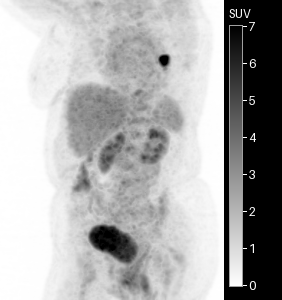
MIP of an FDG PET scan, left anterior oblique view, rotated 45°, from the shoulders to the upper thighs; darker means more uptake.
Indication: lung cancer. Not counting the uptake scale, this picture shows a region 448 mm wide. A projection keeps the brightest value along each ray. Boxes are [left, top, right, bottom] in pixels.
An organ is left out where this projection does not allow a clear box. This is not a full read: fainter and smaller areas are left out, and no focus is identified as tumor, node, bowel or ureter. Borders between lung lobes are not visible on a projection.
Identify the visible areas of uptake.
Liver, [62, 84, 136, 165], projected value about SUV 2.9. The spleen is at [148, 94, 186, 138], projected value about SUV 2.4. The left kidney is at [134, 122, 171, 168], peak SUV 5.5 in this picture. The right kidney is at [89, 130, 129, 177], peak SUV 5.3 in this picture. Urinary bladder, [86, 224, 140, 269], peak over SUV 7, where the scale ends.
Focal uptake in the left lung field, in or next to the left upper lobe, at [157, 53, 171, 69]: peak over SUV 7, where the scale ends. There is a focus of increased uptake in the region below the hip bones, near the midline (peak SUV 5.2 in this picture), at [122, 274, 135, 285]. Focal uptake in the region below the hip bones, near the midline, at [142, 278, 149, 291]: peak SUV 4.6 in this picture.
Further areas of uptake project over the abdomen or pelvis at [81, 178, 89, 186]; peak SUV 4.9 in this picture.